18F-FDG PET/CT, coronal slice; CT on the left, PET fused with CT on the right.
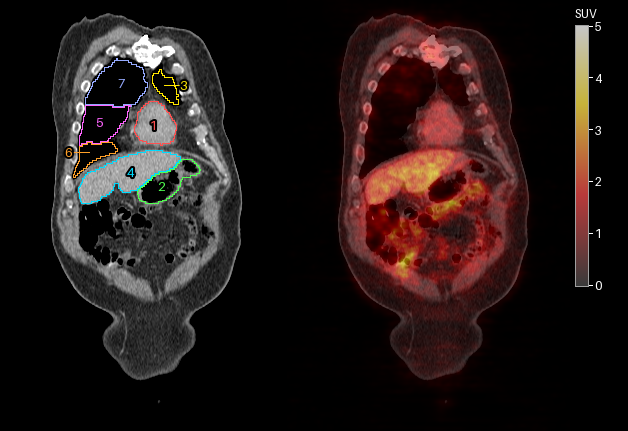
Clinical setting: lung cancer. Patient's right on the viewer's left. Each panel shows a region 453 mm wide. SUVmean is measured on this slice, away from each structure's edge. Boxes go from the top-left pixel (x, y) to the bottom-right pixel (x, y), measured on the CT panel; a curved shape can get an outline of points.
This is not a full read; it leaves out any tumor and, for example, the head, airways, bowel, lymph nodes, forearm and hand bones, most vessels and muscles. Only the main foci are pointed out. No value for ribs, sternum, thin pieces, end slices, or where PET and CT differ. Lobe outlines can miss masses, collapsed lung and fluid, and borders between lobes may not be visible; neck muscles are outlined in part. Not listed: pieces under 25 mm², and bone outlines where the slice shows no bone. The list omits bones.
The plane lies in the front part of the trunk.
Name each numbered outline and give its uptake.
1: right ventricle, SUVmean about 1.5
2: stomach, SUVmean about 0.9
3: left upper lobe
4: liver, SUVmean about 2.4
5: right middle lobe, SUVmean about 0.3
6: right lower lobe, SUVmean about 0.2
7: right upper lobe, SUVmean about 0.6